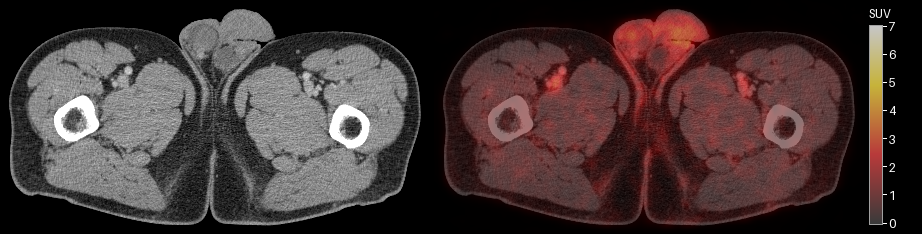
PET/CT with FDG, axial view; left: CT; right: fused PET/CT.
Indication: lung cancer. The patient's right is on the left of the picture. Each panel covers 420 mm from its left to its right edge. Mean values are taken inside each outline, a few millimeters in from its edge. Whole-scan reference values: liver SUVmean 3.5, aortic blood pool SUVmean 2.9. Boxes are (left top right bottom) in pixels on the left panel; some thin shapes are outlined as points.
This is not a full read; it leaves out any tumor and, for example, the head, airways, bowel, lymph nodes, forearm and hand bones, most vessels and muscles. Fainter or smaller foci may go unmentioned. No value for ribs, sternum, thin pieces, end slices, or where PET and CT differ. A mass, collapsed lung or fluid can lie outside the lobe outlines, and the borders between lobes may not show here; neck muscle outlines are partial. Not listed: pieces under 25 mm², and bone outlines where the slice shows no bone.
Level of the upper thighs, below the pelvic bones.
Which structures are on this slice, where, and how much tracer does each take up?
| Structure | Location | Uptake |
|---|---|---|
| left gluteus maximus | (273 151 372 203) | SUVmean 0.7 |
| right gluteus maximus | (48 144 157 203) | SUVmean 0.7 |
| left femur | (329 104 369 148) | SUVmean 0.7 |
| right femur | (54 95 98 141) | SUVmean 0.8 |